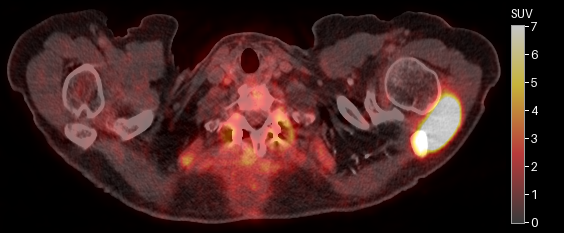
PET/CT with FDG, transverse slice; PET fused with CT.
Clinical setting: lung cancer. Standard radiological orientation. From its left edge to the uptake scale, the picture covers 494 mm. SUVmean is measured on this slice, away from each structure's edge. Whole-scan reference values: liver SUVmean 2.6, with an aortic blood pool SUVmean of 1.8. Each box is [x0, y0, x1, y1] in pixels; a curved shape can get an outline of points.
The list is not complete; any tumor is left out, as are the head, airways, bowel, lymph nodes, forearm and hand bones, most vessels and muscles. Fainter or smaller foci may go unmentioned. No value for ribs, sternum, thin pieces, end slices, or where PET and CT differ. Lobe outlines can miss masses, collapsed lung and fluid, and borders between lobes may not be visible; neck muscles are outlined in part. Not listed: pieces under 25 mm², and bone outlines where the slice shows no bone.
The slice passes through the thoracic inlet.
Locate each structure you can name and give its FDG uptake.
Left lobe of the thyroid: [267, 57, 276, 78]. Right lobe of the thyroid: [221, 63, 236, 80]. Left paraspinal muscles, [268, 142, 294, 164], mean SUV 2.2. Right paraspinal muscles, [217, 145, 247, 170], mean SUV 2.3 away from the focus. Left clavicle [337, 96, 370, 129]: mean SUV 0.5. Right clavicle, [106, 109, 153, 139], mean SUV 0.8. Left humerus, [384, 57, 440, 114], mean SUV 0.7. Right humerus, [62, 63, 104, 118], mean SUV 0.9. Left scapula, [365, 92, 406, 127] and [410, 130, 427, 155], mean SUV 0.7. The right scapula is at [66, 117, 96, 148], mean SUV 0.9. Vertebrae (parts of two levels) [237, 85, 273, 109] and outline 275,110 287,114 290,124 278,121 279,126 271,130 270,124 262,142 262,153 254,152 254,142 244,132 241,136 237,129 236,132 234,129 233,132 231,129 217,132 220,122 228,121 234,114 244,117 248,125 257,130: mean SUV 2.3. The right rib is at [205, 121, 219, 130]. Left rib: [291, 112, 314, 124].
An area of increased uptake lies in the left arm or shoulder, covering [413, 91, 461, 156]; peak above the display maximum of SUV 7. There is a focus of increased uptake in the lower neck, left of the midline, next to the spine (SUV up to 4.1 here), at [278, 119, 292, 140]. There is a focus of increased uptake in the lower neck, left of the midline, next to the left paraspinal muscles (SUV up to 4.0 here), at [274, 137, 281, 143]. There is a focus of increased uptake in the lower neck, right of the midline, next to the spine and the right paraspinal muscles (SUV up to 3.9 here), at [225, 130, 233, 143]. Focal uptake at the edge of the right paraspinal muscles, at [243, 156, 250, 163]: SUV up to 3.9 here. Uptake next to a vertebra can come from degenerative change or muscle, though infection, inflammation or a tumor can look alike.